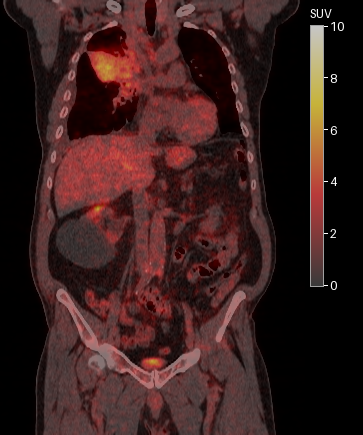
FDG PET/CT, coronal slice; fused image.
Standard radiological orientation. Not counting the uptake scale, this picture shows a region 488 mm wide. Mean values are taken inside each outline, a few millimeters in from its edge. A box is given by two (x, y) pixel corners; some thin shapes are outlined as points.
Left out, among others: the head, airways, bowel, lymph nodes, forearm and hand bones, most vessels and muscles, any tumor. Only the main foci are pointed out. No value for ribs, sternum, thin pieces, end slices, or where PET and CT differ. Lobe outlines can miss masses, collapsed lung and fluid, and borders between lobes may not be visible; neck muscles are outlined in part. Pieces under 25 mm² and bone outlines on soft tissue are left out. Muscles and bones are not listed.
The plane lies in the middle of the trunk.
Bladder, (141, 358)-(166, 370), SUV up to 6.4 here. Left kidney: (199, 206)-(220, 231). Right kidney (77, 206)-(121, 246): mean SUV 1.4. Liver, (54, 135)-(168, 216), mean SUV 2.5. The upper lobe of the left lung is at (178, 28)-(240, 132), mean SUV 0.5. Pancreas (194, 165)-(223, 177) and (181, 172)-(189, 185): mean SUV 0.7. Stomach with its contents, (165, 146)-(195, 168), mean SUV 2.6; within 1 cm of its outline or inside it: SUV up to 4.5 here. The left lobe of the thyroid is at (156, 0)-(166, 25), mean SUV 1.7. The right lobe of the thyroid is at (135, 0)-(145, 27), mean SUV 1.3. Heart muscle outline (190, 97) (203, 97) (216, 107) (217, 128) (208, 140) (198, 141) (197, 143) (180, 141) (171, 130) (171, 127) (173, 127) (178, 133) (190, 139) (202, 137) (209, 130) (211, 125) (210, 109) (199, 102) (188, 104) (187, 101): mean SUV 1.9. Left atrium at (152, 97)-(181, 125). Right atrium (139, 107)-(164, 132): mean SUV 1.5. Left ventricle, (173, 103)-(210, 138), mean SUV 2.0. Aorta, (149, 210)-(165, 269) and (155, 43)-(178, 66), mean SUV 1.7. The left iliac artery is at (182, 304)-(193, 338). The left common iliac artery is at (157, 266)-(162, 276). The right common iliac artery is at (135, 268)-(156, 293), mean SUV 1.8. Right external iliac artery: (113, 328)-(118, 335). Left external iliac or femoral vein at (185, 336)-(192, 348). Right external iliac or femoral vein: (115, 334)-(119, 346). IVC (131, 178)-(147, 267) and (137, 126)-(156, 145): mean SUV 1.4. Portal or splenic vein at (181, 184)-(191, 192). Pulmonary artery, (151, 64)-(184, 87), mean SUV 1.4.
On PET there is increased uptake at (93, 202)-(103, 213), in or next to the right kidney (SUV up to 6.3 here).
An area of increased uptake lies in the chest, right of the midline, covering (91, 49)-(139, 81); SUV up to 6.7 here. Focal uptake in the chest, right of the midline, at (121, 81)-(136, 95): SUV up to 4.9 here.